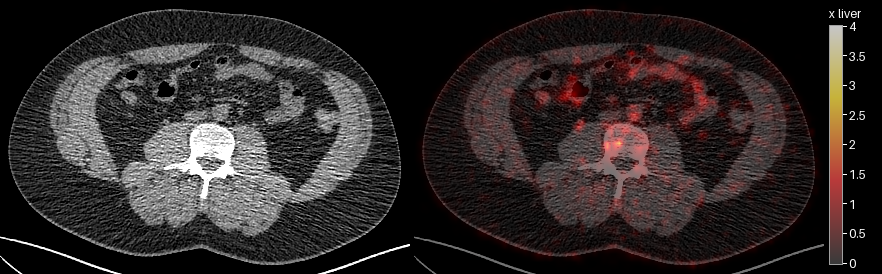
[18F]FDG PET/CT, axial slice; CT on the left, PET fused with CT on the right.
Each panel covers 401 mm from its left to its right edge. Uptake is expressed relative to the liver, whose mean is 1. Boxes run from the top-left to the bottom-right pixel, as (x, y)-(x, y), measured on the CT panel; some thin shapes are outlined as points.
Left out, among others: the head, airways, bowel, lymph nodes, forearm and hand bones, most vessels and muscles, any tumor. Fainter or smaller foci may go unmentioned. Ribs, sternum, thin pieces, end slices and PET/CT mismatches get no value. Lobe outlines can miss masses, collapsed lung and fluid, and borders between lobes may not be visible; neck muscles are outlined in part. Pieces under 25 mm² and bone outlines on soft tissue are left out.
Abdomen.
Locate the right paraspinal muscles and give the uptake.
At (133, 173)-(198, 223); about 0.2 x liver.
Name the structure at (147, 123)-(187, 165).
Right psoas muscle, about 0.1 x liver.
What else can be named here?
Vertebra: outline (199, 124) (215, 124) (231, 133) (234, 148) (229, 165) (238, 173) (227, 172) (224, 177) (212, 177) (207, 181) (203, 197) (204, 180) (200, 174) (192, 174) (189, 168) (186, 171) (164, 168) (184, 163) (192, 156) (190, 135); about 0.8 x liver
Left psoas muscle: (235, 126)-(267, 172); about 0.1 x liver
Left paraspinal muscles: (210, 181)-(275, 231); about 0.2 x liver
IVC: (186, 111)-(205, 121)
Aorta: (211, 103)-(228, 119); about 0.9 x liver